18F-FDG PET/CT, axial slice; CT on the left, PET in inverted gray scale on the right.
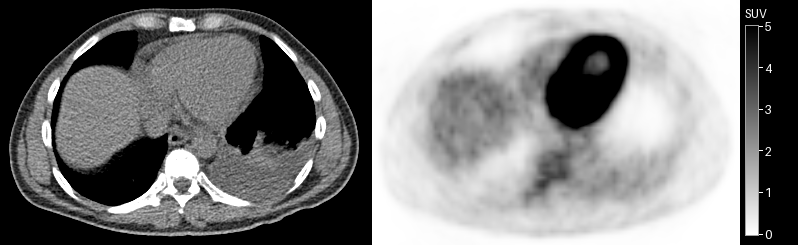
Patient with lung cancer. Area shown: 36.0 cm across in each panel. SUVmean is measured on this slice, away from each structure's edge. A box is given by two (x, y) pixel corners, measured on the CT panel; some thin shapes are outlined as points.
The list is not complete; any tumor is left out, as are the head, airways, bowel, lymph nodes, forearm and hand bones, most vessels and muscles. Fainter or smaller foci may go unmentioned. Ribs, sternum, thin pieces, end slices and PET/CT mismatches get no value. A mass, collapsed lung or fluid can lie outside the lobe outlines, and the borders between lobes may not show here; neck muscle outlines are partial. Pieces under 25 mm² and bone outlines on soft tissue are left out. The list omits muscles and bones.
Lower chest and upper abdomen.
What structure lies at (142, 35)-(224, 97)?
Right ventricle, SUVmean about 2.9.
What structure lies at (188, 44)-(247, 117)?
Left ventricle, over SUV 5, where the scale ends.
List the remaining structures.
Liver: (58, 66)-(138, 168); SUVmean about 2.4
Left lower lobe: (232, 74)-(314, 133); SUVmean about 0.4
Right atrium: (139, 80)-(172, 120); SUVmean about 1.9
Inferior vena cava: (144, 117)-(167, 137); SUVmean about 1.4
Right middle lobe: (68, 32)-(135, 73); SUVmean about 0.2
Right lower lobe: (58, 135)-(166, 205) and (53, 92)-(58, 117); SUVmean about 0.8
Aorta: (192, 132)-(217, 157); SUVmean about 2.4
Myocardium: outline (225, 37) (240, 37) (244, 38) (245, 40) (249, 41) (252, 44) (252, 46) (254, 47) (255, 50) (255, 56) (257, 57) (257, 71) (255, 72) (254, 82) (252, 83) (252, 86) (251, 89) (249, 90) (249, 93) (247, 94) (246, 100) (244, 101) (243, 105) (238, 109) (237, 113) (231, 119) (228, 119) (226, 122) (219, 123) (218, 125) (210, 125) (209, 123) (204, 122) (203, 120) (199, 119) (195, 115) (196, 117) (199, 118) (215, 117) (216, 115) (221, 114) (233, 102) (233, 100) (236, 97) (236, 95) (239, 93) (239, 90) (241, 89) (242, 84) (244, 83) (245, 77) (247, 76) (247, 72) (248, 71) (248, 57) (247, 56) (247, 52) (245, 51) (243, 46) (239, 45) (238, 43) (228, 43) (227, 45) (222, 46) (221, 48) (219, 48) (215, 52) (214, 56) (211, 58) (211, 60) (207, 64) (206, 69) (204, 70) (203, 76) (192, 87) (191, 91) (187, 95) (187, 106) (189, 107) (189, 111) (192, 114) (188, 113) (186, 109) (182, 108) (181, 103) (179, 102) (178, 94) (179, 93) (179, 89) (181, 88) (182, 83) (184, 82) (185, 78) (188, 76) (188, 74) (192, 71) (193, 67) (196, 65) (196, 63) (199, 60) (199, 58) (210, 47) (214, 46) (218, 41) (220, 41) (222, 38); over SUV 5, where the scale ends
Left upper lobe: (259, 37)-(298, 86); SUVmean about 1.2